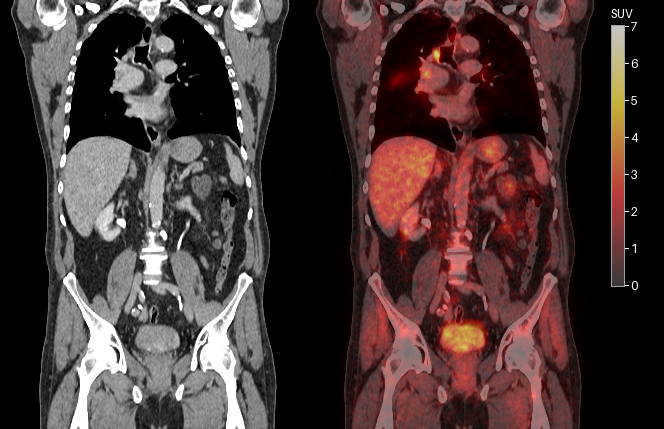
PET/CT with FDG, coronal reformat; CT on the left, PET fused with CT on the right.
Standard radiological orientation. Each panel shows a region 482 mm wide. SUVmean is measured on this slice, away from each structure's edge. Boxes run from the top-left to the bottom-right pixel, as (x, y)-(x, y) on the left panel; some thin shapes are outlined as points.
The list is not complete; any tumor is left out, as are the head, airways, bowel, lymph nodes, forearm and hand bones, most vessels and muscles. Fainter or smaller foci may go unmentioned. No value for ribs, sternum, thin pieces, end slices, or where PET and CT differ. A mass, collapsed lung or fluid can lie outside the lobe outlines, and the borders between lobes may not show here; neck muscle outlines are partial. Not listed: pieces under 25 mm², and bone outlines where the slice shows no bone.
The plane lies in the middle of the trunk.
Outlined structures:
Left adrenal gland: (173, 182)-(181, 188) and (171, 170)-(174, 181)
Right adrenal gland: (125, 159)-(135, 177)
Right kidney: (95, 202)-(119, 241); SUVmean about 2.1, below the liver
Liver: (63, 137)-(130, 235); SUVmean about 2.7
Left lower lobe: (167, 88)-(238, 143); SUVmean about 0.2, well below the liver
Right lower lobe: (67, 99)-(149, 151); SUVmean about 0.4, well below the liver
Right middle lobe: (70, 86)-(117, 115); SUVmean about 0.5, well below the liver
Left upper lobe: (161, 15)-(231, 100); SUVmean about 0.4, well below the liver
Right upper lobe: (73, 15)-(144, 93); SUVmean about 0.4, well below the liver
Pancreas: (189, 163)-(202, 171); SUVmean about 1.5, below the liver
Spleen: (223, 142)-(243, 184); SUVmean about 1.9, below the liver
Stomach: (170, 137)-(201, 162); SUVmean about 2.4, similar to the liver
Left atrium: (131, 96)-(161, 119); SUVmean about 1.4, below the liver
Aorta: (149, 165)-(164, 226) and (155, 36)-(172, 51); SUVmean about 1.8, below the liver
Right iliac artery: (131, 307)-(139, 316) and (139, 292)-(142, 299)
Left iliac vein: (183, 302)-(193, 321); SUVmean about 1.2, below the liver
Right iliac vein: (125, 272)-(140, 312); SUVmean about 1.3, below the liver
Portal and splenic vein: (180, 167)-(189, 177)
Pulmonary artery: (115, 66)-(142, 91) and (157, 62)-(175, 76); SUVmean about 1.6 away from the focus, below the liver
Left gluteus medius: (244, 287)-(258, 349); SUVmean about 1.5
Right gluteus medius: (53, 290)-(70, 357); SUVmean about 1.2
Left gluteus minimus: (231, 300)-(245, 355); SUVmean about 1.5
Right gluteus minimus: (70, 296)-(85, 349); SUVmean about 1.9
Left iliopsoas: outline (176, 251) (184, 251) (193, 259) (206, 302) (209, 300) (221, 302) (234, 283) (236, 281) (237, 283) (233, 299) (227, 303) (221, 312) (205, 323) (200, 323) (196, 319) (194, 311) (185, 301) (178, 287) (172, 265) (173, 253); SUVmean about 0.9
Right iliopsoas: (80, 249)-(134, 321); SUVmean about 0.8
Left ilium and acetabulum: outline (243, 272) (251, 280) (237, 303) (226, 330) (228, 344) (226, 346) (211, 344) (200, 351) (197, 354) (197, 366) (194, 370) (191, 370) (190, 365) (198, 335) (206, 324) (231, 302) (238, 289) (238, 277); SUVmean about 1.4
Left inferior pubic (ischiopubic) ramus and ischium: (175, 384)-(183, 400)
Right ilium and acetabulum: outline (68, 272) (74, 275) (75, 286) (82, 301) (113, 326) (113, 331) (122, 350) (125, 372) (115, 370) (114, 367) (119, 358) (106, 347) (88, 346) (91, 336) (90, 330) (78, 303) (63, 282) (63, 277) (66, 277); SUVmean about 1.4
Right inferior pubic (ischiopubic) ramus and ischium: (132, 386)-(141, 402)
Left clavicle: (198, 6)-(209, 14)
Right clavicle: (86, 4)-(98, 12)
Left femur: (200, 341)-(243, 428); SUVmean about 0.8
Right femur: (70, 345)-(115, 428); SUVmean about 0.8
Left humerus: (230, 0)-(259, 27); SUVmean about 0.5
Right humerus: (37, 0)-(66, 25); SUVmean about 0.5
Left scapula: (214, 6)-(222, 16) and (234, 24)-(243, 29)
Right scapula: (53, 21)-(64, 29) and (75, 6)-(81, 14)
Vertebrae (parts of four levels): (139, 0)-(165, 20) and (160, 230)-(164, 235) and (142, 232)-(163, 250) and (140, 255)-(166, 273) and (145, 281)-(157, 282); SUVmean about 0.8
Right ribs: (112, 0)-(128, 8) and (88, 24)-(95, 31) and (76, 41)-(81, 50) and (70, 56)-(75, 65) and (68, 71)-(73, 80) and (67, 86)-(71, 95) and (65, 103)-(69, 111) and (63, 126)-(69, 138) and (60, 154)-(64, 166) and (58, 182)-(62, 192) and (60, 214)-(64, 224)
Left ribs: (170, 0)-(187, 12) and (204, 26)-(213, 33) and (218, 41)-(224, 48) and (225, 56)-(230, 63) and (228, 69)-(233, 76) and (232, 82)-(237, 89) and (235, 99)-(240, 110) and (237, 118)-(241, 132) and (241, 146)-(246, 158) and (246, 176)-(250, 186) and (248, 208)-(251, 218)
Focal uptake in the chest, right of the midline, next to the right upper lobe, at (128, 51)-(134, 59): peak SUV 6.2 in this picture. There is a focus of increased uptake in the pulmonary artery (peak SUV 4.4 in this picture), at (120, 73)-(121, 76).
Further areas of uptake in the abdomen or pelvis: (145, 326)-(170, 342), (139, 330)-(146, 336) and (151, 345)-(161, 349); highest among them: peak SUV 5.1 in this picture.